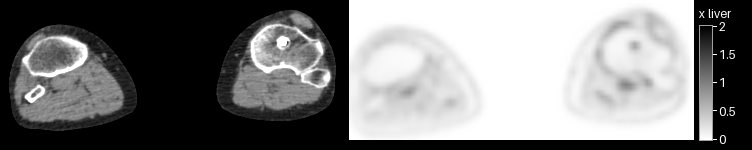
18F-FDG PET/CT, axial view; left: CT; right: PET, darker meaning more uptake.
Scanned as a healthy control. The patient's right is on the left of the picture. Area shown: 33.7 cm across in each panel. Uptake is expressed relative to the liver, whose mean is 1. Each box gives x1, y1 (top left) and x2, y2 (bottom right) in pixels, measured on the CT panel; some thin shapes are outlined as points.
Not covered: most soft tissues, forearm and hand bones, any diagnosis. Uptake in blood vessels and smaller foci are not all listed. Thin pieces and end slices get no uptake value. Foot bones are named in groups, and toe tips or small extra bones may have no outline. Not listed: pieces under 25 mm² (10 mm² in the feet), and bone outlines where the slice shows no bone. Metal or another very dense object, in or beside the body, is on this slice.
Level of the knees.
Anatomy and uptake:
Left fibula: x1=301 y1=68 x2=328 y2=87; about 0.2 x liver
Right fibula: x1=25 y1=85 x2=44 y2=102
Left tibia: x1=251 y1=24 x2=322 y2=75; about 0.2 x liver
Right tibia: x1=23 y1=36 x2=87 y2=77; about 0.1 x liver